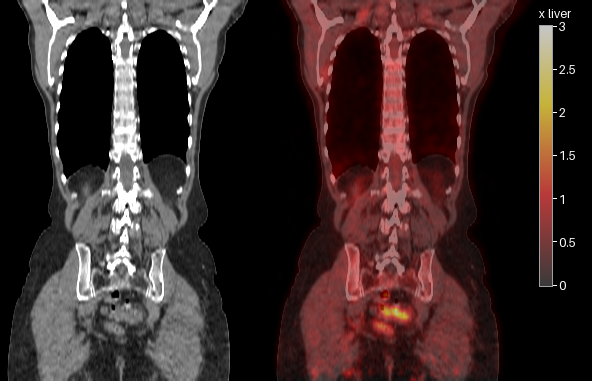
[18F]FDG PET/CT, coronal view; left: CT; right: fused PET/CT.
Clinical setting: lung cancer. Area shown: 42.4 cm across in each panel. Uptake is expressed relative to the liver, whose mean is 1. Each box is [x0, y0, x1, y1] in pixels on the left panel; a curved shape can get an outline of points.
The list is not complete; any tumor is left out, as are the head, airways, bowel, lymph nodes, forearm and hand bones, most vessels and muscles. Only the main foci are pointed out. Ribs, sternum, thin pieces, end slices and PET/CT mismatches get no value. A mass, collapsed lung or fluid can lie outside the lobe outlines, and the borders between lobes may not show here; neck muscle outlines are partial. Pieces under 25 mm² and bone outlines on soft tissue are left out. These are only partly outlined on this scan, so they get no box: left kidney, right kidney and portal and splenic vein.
The plane lies in the back part of the trunk.
[{"structure": "left lower lobe", "location": "[138, 31, 189, 161]", "uptake": "mean uptake 0.2 times the liver's"}, {"structure": "right lower lobe", "location": "[57, 66, 112, 177]", "uptake": "mean uptake 0.2 times the liver's"}, {"structure": "right upper lobe", "location": "[64, 28, 112, 74]", "uptake": "mean uptake 0.2 times the liver's"}, {"structure": "left deep back muscles", "location": "[131, 203, 162, 255] and [128, 0, 144, 27]", "uptake": "mean uptake 0.4 times the liver's"}, {"structure": "right deep back muscles", "location": "[90, 206, 114, 252] and [104, 3, 121, 30]", "uptake": "mean uptake 0.6 times the liver's"}, {"structure": "left gluteus maximus", "location": "[150, 278, 201, 380]", "uptake": "mean uptake 0.5 times the liver's"}, {"structure": "right gluteus maximus", "location": "[32, 275, 88, 380]", "uptake": "mean uptake 0.5 times the liver's"}, {"structure": "left gluteus medius", "location": "[163, 259, 177, 296]", "uptake": "mean uptake 0.5 times the liver's"}, {"structure": "right gluteus medius", "location": "[60, 250, 78, 302]", "uptake": "mean uptake 0.6 times the liver's"}, {"structure": "left ilium", "location": "[148, 250, 164, 299]", "uptake": "mean uptake 0.7 times the liver's"}, {"structure": "right ilium", "location": "[76, 244, 92, 299]", "uptake": "mean uptake 0.8 times the liver's"}, {"structure": "sacrum", "location": "[91, 259, 149, 296]", "uptake": "mean uptake 0.7 times the liver's"}, {"structure": "left scapula", "location": "outline 204,0 216,0 216,2 209,9 207,18 196,34 200,50 200,71 197,83 192,83 192,78 198,74 199,68 198,47 193,40 192,31 181,30 180,27 176,27 176,22 179,22 184,28 187,25 188,28 190,25 194,25 198,21 201,12 204,11", "uptake": "mean uptake 0.5 times the liver's"}, {"structure": "right scapula", "location": "outline 42,0 47,0 47,5 54,12 56,19 60,19 61,22 63,19 72,19 68,24 58,28 50,47 49,71 52,83 48,83 48,50 53,36 53,28 47,15 45,3", "uptake": "mean uptake 0.6 times the liver's"}, {"structure": "vertebrae (parts of 17 levels)", "location": "[122, 0, 126, 8] and [122, 12, 127, 24] and [117, 25, 131, 33] and [111, 31, 122, 40] and [128, 31, 140, 40] and [116, 47, 121, 58] and [129, 47, 132, 58] and [115, 59, 133, 74] and [115, 75, 133, 86] and [114, 87, 133, 99] and [113, 100, 134, 115] and [113, 116, 136, 130] and [113, 131, 136, 146] and [113, 147, 138, 161] and [133, 166, 139, 177] and [113, 169, 119, 177] and outline 118,181 120,181 121,189 125,190 126,194 133,189 134,184 138,184 141,190 149,190 150,196 136,196 134,211 131,211 129,202 125,202 122,211 119,211 117,193 114,196 108,196 107,193 104,193 102,196 102,190 110,190 111,187 116,186 and [112, 203, 117, 211] and [135, 203, 140, 211] and outline 125,209 127,209 130,224 127,224 127,222 124,221 123,224 121,224 118,228 118,233 116,233 117,219 118,222 121,221 and [111, 219, 114, 230] and [120, 228, 127, 243] and [114, 247, 129, 255]", "uptake": "mean uptake 0.8 times the liver's"}, {"structure": "right ribs", "location": "[105, 31, 108, 36] and [66, 34, 75, 46] and [111, 44, 115, 52] and [61, 50, 66, 58] and [112, 53, 115, 61] and [59, 66, 62, 74] and [58, 84, 60, 93] and [56, 103, 59, 111] and [55, 122, 58, 133] and [56, 147, 58, 155] and [61, 175, 65, 183] and [72, 194, 75, 196]"}, {"structure": "left ribs", "location": "[143, 28, 153, 36] and [169, 31, 180, 40] and [134, 44, 140, 49] and [180, 47, 186, 52] and [134, 56, 136, 65] and [184, 59, 189, 68] and [187, 75, 190, 86] and [188, 94, 190, 105] and [188, 116, 191, 124] and [188, 137, 191, 146] and [139, 153, 141, 158] and [187, 166, 189, 174] and [178, 187, 181, 193]"}]
There is increased uptake at [124, 309, 137, 318] (peak uptake 2.7 times the liver's mean).